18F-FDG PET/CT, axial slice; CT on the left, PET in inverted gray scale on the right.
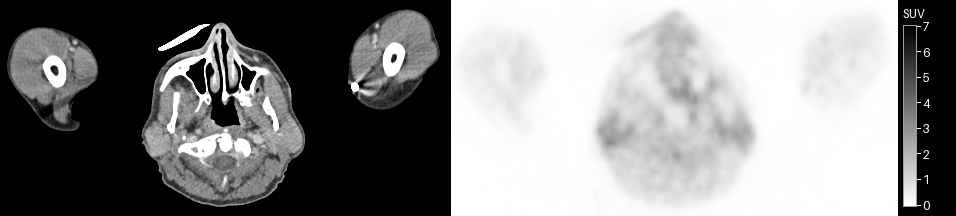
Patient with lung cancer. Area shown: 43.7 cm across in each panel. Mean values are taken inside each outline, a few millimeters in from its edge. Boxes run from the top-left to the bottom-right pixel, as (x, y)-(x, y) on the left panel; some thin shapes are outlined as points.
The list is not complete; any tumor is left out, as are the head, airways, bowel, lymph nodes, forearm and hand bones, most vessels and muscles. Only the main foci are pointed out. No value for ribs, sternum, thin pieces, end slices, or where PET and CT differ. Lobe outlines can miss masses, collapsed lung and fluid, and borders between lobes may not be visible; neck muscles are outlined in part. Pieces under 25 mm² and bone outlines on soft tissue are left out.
Level of the upper cervical spine.
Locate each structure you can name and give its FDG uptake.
Anatomy and uptake:
- Left humerus: (383, 42)-(404, 76); SUVmean 0.5
- Right humerus: (43, 55)-(65, 87); SUVmean 0.5
- Cervical vertebrae (parts of two levels): (178, 135)-(216, 156) and (220, 137)-(230, 151) and (235, 138)-(250, 154); SUVmean 1.7